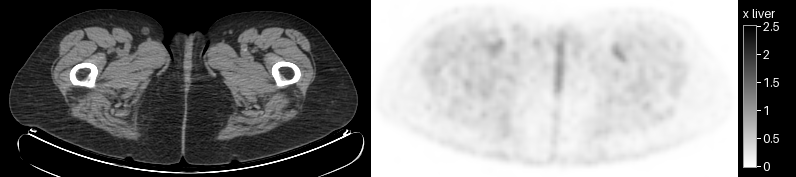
FDG PET/CT, axial view; CT on the left, PET in inverted gray scale on the right.
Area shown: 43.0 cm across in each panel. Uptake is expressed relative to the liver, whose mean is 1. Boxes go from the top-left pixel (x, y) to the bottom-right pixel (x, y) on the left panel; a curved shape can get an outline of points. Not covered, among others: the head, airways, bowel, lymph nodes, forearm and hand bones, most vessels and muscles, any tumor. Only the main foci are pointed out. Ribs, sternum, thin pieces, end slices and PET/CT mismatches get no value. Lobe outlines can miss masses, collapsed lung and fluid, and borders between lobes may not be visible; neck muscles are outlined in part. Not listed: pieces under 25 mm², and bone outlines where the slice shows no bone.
Upper thighs.
Outlined structures:
Left gluteus maximus: (222, 96) to (296, 139); mean uptake 0.3 times the liver's
Right gluteus maximus: (70, 96) to (135, 136); mean uptake 0.3 times the liver's
Left femur: (272, 61) to (300, 87); mean uptake 0.3 times the liver's
Right femur: (69, 62) to (97, 88); mean uptake 0.4 times the liver's